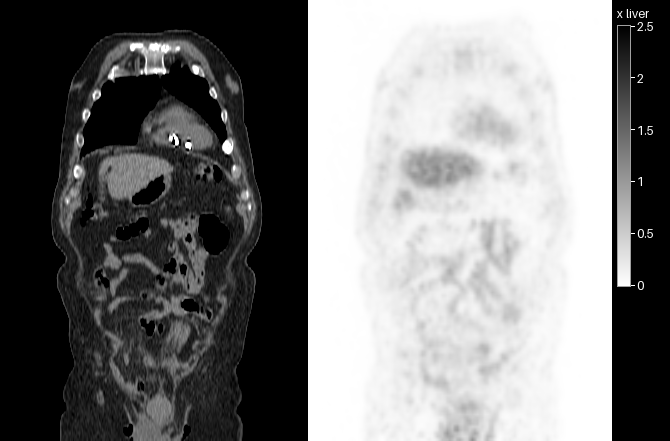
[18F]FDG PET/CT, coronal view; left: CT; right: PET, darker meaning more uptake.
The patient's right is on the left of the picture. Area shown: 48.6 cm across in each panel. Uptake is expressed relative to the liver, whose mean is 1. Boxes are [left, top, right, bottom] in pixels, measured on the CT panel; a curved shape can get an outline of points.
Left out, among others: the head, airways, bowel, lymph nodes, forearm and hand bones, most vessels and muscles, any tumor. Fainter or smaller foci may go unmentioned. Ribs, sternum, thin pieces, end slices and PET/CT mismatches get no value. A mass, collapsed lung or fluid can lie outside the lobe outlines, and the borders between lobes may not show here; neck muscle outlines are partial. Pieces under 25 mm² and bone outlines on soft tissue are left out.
The plane lies in the front part of the trunk.
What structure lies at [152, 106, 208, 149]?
Right ventricle, mean uptake 0.5 times the liver's.
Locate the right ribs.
At [108, 69, 113, 77] and [93, 91, 100, 99] and [83, 109, 89, 118] and [77, 134, 83, 143] and [74, 166, 77, 174].
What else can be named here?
Stomach: [129, 175, 170, 205]; mean uptake 0.3 times the liver's
Left ribs: [193, 66, 203, 74] and [210, 88, 216, 99] and [221, 109, 226, 121] and [223, 141, 232, 152]
Sternum: [144, 44, 166, 74]
Liver: [98, 153, 172, 199]; here 0.9 times the whole liver's mean
Right middle lobe: [81, 100, 154, 152]; mean uptake 0.1 times the liver's
Left upper lobe: outline 173,66 178,66 179,69 187,69 191,75 198,75 199,78 203,78 206,81 209,96 217,103 220,118 225,128 225,137 222,143 218,131 212,127 204,115 201,115 198,108 189,105 180,96 176,96 175,93 165,87 162,80 163,75 168,75; mean uptake 0.1 times the liver's
Right upper lobe: [97, 75, 159, 105]; mean uptake 0.1 times the liver's